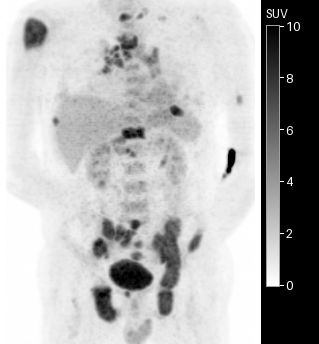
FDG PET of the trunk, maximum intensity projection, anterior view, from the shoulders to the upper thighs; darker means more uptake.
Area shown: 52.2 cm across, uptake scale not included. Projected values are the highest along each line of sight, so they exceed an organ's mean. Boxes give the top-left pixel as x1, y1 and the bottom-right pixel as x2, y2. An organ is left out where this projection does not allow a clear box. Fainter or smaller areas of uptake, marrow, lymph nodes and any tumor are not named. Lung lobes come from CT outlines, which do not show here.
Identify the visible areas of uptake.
Visible uptake, head to foot:
Liver: x1=52 y1=94 x2=153 y2=179; projected value about SUV 2.7
Left kidney: x1=144 y1=130 x2=190 y2=185; peak SUV 5.5 in this picture
Right kidney: x1=83 y1=134 x2=116 y2=192; peak SUV 5.3 in this picture
Increased uptake at the level of the abdomen, 20 cm left of the midline covers x1=221 y1=148 x2=235 y2=179 (peak above SUV 10, the top of the scale). Increased uptake over the right hip bone covers x1=90 y1=284 x2=118 y2=323 (peak above SUV 10, the top of the scale). There is a focus of increased uptake over the spine (peak above SUV 10, the top of the scale), at x1=120 y1=125 x2=145 y2=140. There is a focus of increased uptake over the right hip bone (peak SUV 9.4 in this picture), at x1=91 y1=236 x2=112 y2=260. Focal uptake over a left rib, at x1=169 y1=104 x2=183 y2=117: peak SUV 9.2 in this picture. Increased uptake in the chest, near the midline covers x1=97 y1=32 x2=161 y2=80 (peak SUV 8.9 in this picture).
Further areas of uptake project over the abdomen or pelvis at x1=108 y1=258 x2=153 y2=297; peak above SUV 10, the top of the scale.